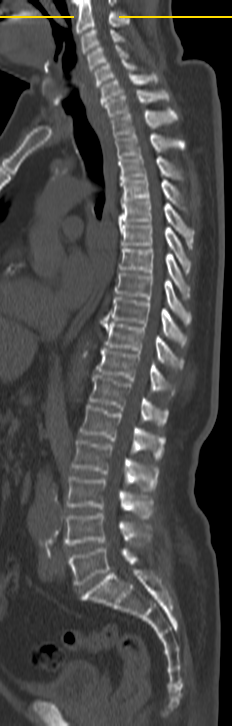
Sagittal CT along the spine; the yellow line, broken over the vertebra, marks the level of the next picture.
Level: C2.
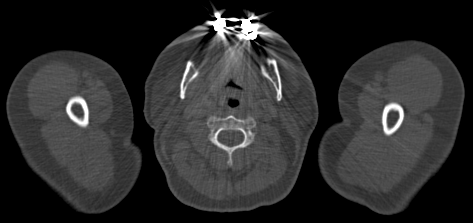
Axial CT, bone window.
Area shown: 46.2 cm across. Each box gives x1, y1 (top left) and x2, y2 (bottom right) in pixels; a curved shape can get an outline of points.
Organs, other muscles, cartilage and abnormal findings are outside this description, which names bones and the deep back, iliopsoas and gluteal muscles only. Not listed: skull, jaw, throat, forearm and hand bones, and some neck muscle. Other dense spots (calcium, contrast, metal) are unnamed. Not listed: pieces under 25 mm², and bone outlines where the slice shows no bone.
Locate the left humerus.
At x1=381 y1=101 x2=403 y2=136.
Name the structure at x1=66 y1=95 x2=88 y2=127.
Right humerus.
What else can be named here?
C2 vertebra: x1=207 y1=115 x2=255 y2=165